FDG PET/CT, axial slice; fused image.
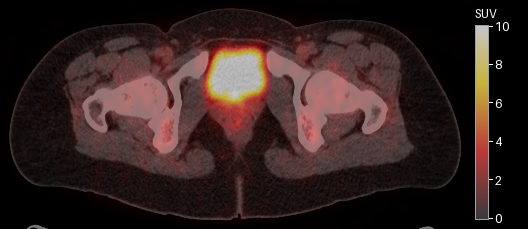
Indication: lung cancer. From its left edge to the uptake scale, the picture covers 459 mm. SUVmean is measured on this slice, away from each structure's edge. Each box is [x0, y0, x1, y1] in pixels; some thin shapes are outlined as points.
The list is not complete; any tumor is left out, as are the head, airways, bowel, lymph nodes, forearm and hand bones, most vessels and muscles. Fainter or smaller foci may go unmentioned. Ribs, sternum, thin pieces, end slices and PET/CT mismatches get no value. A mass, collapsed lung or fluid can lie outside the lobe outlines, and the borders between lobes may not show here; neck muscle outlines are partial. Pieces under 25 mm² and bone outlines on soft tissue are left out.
Pelvis.
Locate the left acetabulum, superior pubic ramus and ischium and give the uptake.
Outline 269,51 309,72 300,89 300,101 325,112 326,118 320,128 323,142 314,151 307,150 299,141 293,78 286,73 275,76 267,68 266,54; mean SUV 1.8.
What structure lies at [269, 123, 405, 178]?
Left gluteus maximus, mean SUV 0.6.
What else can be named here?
Bladder: [205, 47, 268, 95]; peak above the display maximum of SUV 10
Left femoral artery: [309, 43, 315, 53]
Right femur: [83, 76, 166, 131]; mean SUV 1.4
Right gluteus maximus: [78, 129, 211, 176]; mean SUV 0.7
Right femoral artery: [155, 48, 161, 56]
Left femur: [305, 70, 386, 133]; mean SUV 1.5
Left iliopsoas muscle: [319, 45, 355, 79]; mean SUV 1.0
Right acetabulum, superior pubic ramus and ischium: outline 204,51 208,51 208,64 203,73 198,77 184,76 178,82 177,144 168,153 162,153 153,145 155,132 149,122 175,104 169,78; mean SUV 1.9
Right femoral vein: [162, 48, 172, 59]
Right iliopsoas muscle: [119, 49, 151, 73]; mean SUV 0.9
Left femoral vein: [296, 45, 309, 57]
On PET there is increased uptake at [205, 48, 266, 109], in or next to the bladder (peak above the display maximum of SUV 10).